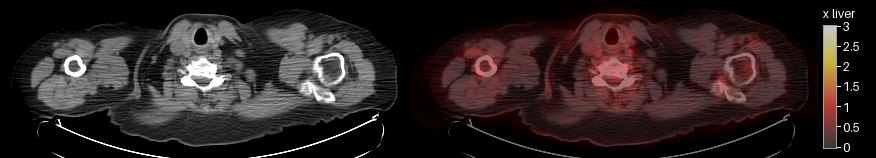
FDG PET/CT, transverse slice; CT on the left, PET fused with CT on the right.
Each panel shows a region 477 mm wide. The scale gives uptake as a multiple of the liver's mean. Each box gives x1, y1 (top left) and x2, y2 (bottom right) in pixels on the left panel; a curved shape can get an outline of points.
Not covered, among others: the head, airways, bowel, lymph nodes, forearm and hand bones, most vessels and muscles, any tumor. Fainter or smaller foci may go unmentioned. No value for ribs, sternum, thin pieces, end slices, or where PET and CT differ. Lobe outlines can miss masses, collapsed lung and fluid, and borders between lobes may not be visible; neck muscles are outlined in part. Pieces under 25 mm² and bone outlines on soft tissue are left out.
The slice passes through the lower neck.
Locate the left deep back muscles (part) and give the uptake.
At x1=209 y1=88 x2=232 y2=107; mean uptake 0.4 times the liver's.
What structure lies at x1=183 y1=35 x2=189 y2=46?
Right thyroid lobe.
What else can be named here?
Left thyroid lobe: x1=215 y1=33 x2=220 y2=42
Cervical vertebrae (parts of two levels): x1=186 y1=59 x2=215 y2=76 and x1=208 y1=71 x2=230 y2=87 and x1=181 y1=77 x2=208 y2=91; mean uptake 0.6 times the liver's
Right humerus: x1=64 y1=55 x2=84 y2=76; mean uptake 0.6 times the liver's
Left scapula: x1=310 y1=81 x2=333 y2=101
Left humerus: x1=314 y1=53 x2=344 y2=85; mean uptake 0.4 times the liver's
Right deep back muscles (part): x1=174 y1=86 x2=196 y2=104; mean uptake 0.4 times the liver's
Left clavicle: x1=303 y1=82 x2=311 y2=93